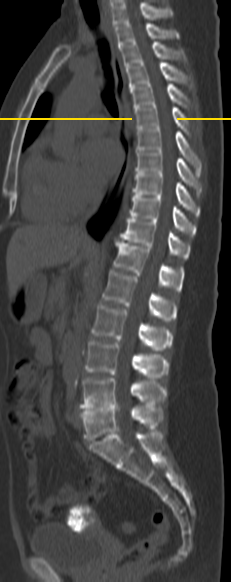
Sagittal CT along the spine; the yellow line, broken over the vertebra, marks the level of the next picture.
The line runs through the body of T6.
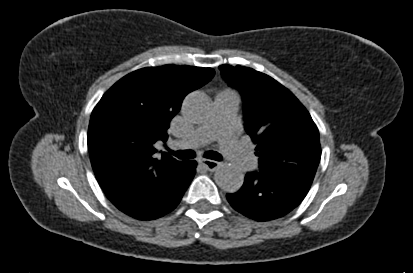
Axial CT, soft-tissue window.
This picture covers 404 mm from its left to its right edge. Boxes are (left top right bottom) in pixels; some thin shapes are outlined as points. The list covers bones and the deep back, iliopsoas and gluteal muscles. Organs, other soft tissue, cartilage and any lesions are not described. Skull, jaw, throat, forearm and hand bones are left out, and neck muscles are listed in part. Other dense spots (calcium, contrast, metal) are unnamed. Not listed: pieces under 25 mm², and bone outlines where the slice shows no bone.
T6 vertebra at (187 176 220 203) and (185 210 223 226). Left 3rd rib: (258 65 281 83). Left 4th rib at (310 112 325 134). Left 5th rib at (321 147 328 171). Left 6th rib at (290 185 317 220). Right 3rd rib at (133 64 141 69). Right 4th rib: (85 90 101 114). The right 5th rib is at (79 132 86 154). Right 6th rib: (87 173 109 209). The sternum is at (190 54 224 66). The left scapula is at (302 184 346 222). The right scapula is at (58 177 104 218). Left deep back muscles at (204 219 243 240). Right deep back muscles at (162 219 195 238).